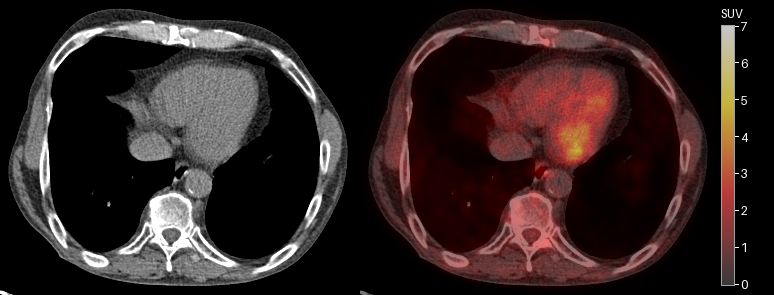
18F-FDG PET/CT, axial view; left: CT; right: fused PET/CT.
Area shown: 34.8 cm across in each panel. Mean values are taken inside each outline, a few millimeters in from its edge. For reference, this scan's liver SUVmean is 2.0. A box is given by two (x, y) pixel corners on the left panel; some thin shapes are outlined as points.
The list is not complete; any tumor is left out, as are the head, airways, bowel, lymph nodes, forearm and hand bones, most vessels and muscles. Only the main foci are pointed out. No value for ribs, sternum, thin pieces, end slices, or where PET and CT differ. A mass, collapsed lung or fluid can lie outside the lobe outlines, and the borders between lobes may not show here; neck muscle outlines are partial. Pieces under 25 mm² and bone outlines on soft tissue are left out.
Thoracic level.
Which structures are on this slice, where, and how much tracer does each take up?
Left lower lobe (207, 134)-(315, 258): SUVmean 0.2, well below the liver. The right lower lobe is at (48, 88)-(172, 252), SUVmean 0.5, well below the liver. Right middle lobe (50, 37)-(176, 122): SUVmean 0.3, well below the liver. The left upper lobe is at (263, 65)-(318, 182) and (247, 57)-(264, 64), SUVmean 0.4, well below the liver. The myocardium is at (187, 71)-(259, 161), SUVmean 2.6, above the liver. Right atrium: (150, 116)-(166, 133). Left ventricle at (223, 79)-(252, 125). Right ventricle, (154, 63)-(236, 125), SUVmean 1.5, below the liver. Aorta, (185, 169)-(212, 198), SUVmean 0.8, below the liver. Inferior vena cava (130, 134)-(170, 161): SUVmean 1.1, below the liver. The left deep back muscles are at (174, 253)-(221, 278), SUVmean 0.9. Right deep back muscles (120, 249)-(164, 273): SUVmean 0.9. The sternum is at (163, 26)-(190, 45). Vertebrae (parts of three levels) (150, 194)-(192, 245) and (159, 243)-(182, 259) and (167, 262)-(170, 270): SUVmean 1.6. The right ribs are at outline (74, 35) (76, 35) (75, 38) (67, 44) (70, 48) (78, 47) (66, 54) (55, 70) (48, 71) (48, 66) (54, 55) and (40, 139)-(49, 193) and (50, 216)-(67, 247) and outline (146, 223) (151, 229) (151, 236) (135, 251) (123, 253) (122, 249) (131, 245) (139, 237) and (83, 253)-(107, 265). The left ribs are at outline (288, 59) (309, 83) (315, 96) (315, 102) (291, 75) (290, 71) (293, 65) and (319, 142)-(329, 173) and (305, 196)-(319, 227) and outline (194, 227) (198, 228) (202, 238) (220, 256) (235, 264) (220, 264) (199, 251) (190, 238) and outline (290, 245) (295, 245) (295, 250) (286, 259) (266, 270) (253, 273) (254, 269) (266, 265) (274, 254).